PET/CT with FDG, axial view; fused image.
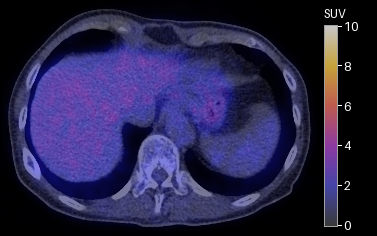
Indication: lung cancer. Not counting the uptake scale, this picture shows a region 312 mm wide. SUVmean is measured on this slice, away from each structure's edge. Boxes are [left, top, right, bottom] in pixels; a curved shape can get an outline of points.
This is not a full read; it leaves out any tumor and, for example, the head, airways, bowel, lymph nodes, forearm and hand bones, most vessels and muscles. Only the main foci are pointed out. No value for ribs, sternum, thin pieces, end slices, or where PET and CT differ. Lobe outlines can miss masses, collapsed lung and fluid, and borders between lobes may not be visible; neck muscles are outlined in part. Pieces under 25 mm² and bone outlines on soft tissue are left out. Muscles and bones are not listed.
Lower chest and upper abdomen.
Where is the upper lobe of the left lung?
At [234, 45, 272, 62].
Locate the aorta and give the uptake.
At [166, 114, 195, 145]; mean SUV 1.7.
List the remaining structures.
Right ventricle: [194, 60, 215, 73]
Spleen: [200, 106, 278, 175]; mean SUV 1.5
Liver: [31, 57, 165, 179]; mean SUV 2.5
IVC: [122, 99, 155, 127]; mean SUV 1.9
Stomach with its contents: [209, 97, 222, 121]
Middle lobe of the right lung: [52, 29, 112, 53]
Lower lobe of the left lung: outline 270,62 278,69 289,91 295,131 281,167 272,181 247,193 225,195 203,187 186,164 188,151 192,151 205,168 234,179 255,176 270,164 276,153 282,134 282,119 273,86 262,74 263,63 and [245, 52, 253, 59]; mean SUV 0.5
Lower lobe of the right lung: outline 26,125 31,147 39,161 52,174 74,183 95,182 113,173 125,153 123,126 150,130 139,143 130,175 118,191 101,198 77,198 54,187 43,175 26,141 and [32, 52, 62, 93]; mean SUV 0.9